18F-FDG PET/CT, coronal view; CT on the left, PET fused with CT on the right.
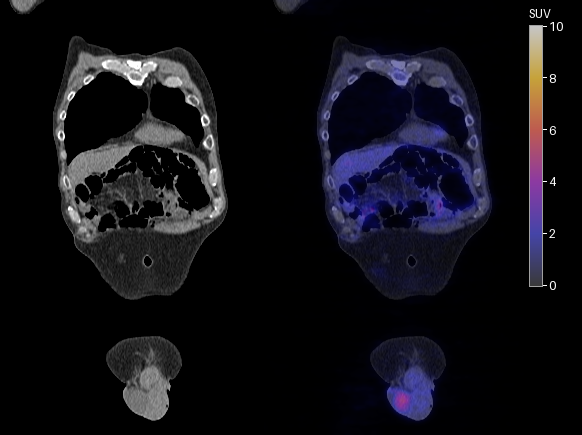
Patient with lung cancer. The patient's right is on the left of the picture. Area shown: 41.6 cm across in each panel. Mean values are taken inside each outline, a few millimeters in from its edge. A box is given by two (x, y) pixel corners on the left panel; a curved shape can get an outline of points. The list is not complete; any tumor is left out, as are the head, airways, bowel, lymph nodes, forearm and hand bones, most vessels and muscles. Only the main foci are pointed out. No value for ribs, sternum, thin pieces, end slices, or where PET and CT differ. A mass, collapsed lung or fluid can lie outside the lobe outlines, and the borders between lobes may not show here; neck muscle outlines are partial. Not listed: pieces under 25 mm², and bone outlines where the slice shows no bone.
The plane lies in the front part of the trunk.
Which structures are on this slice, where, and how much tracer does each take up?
Liver (68, 146)-(133, 185): SUVmean about 1.8. The right lower lobe is at (67, 157)-(72, 162). The right middle lobe is at (65, 96)-(145, 156), SUVmean about 0.3, well below the liver. The left upper lobe is at (150, 86)-(202, 143), SUVmean about 0.4, well below the liver. Right upper lobe, (77, 73)-(145, 108), SUVmean about 0.4, well below the liver. Myocardium: (173, 131)-(181, 138). The right ventricle is at (135, 118)-(174, 143), SUVmean about 1.0, below the liver. Sternum at (124, 60)-(146, 85). Right ribs at (84, 77)-(93, 83) and (68, 92)-(74, 100) and (60, 111)-(65, 119) and (57, 131)-(64, 140) and (63, 176)-(69, 185). Left ribs: (200, 116)-(208, 126) and (207, 135)-(212, 147) and (203, 141)-(205, 145).
Further areas of uptake in the abdomen or pelvis: (134, 396)-(141, 406); peak SUV 4.6 in this picture.